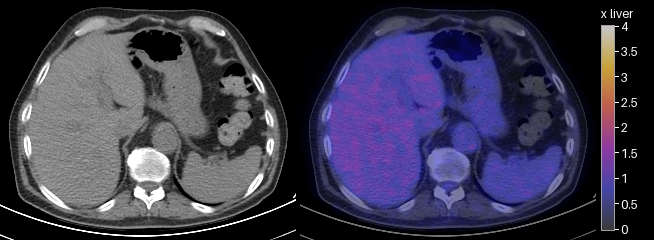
FDG PET/CT, axial slice; CT on the left, PET fused with CT on the right.
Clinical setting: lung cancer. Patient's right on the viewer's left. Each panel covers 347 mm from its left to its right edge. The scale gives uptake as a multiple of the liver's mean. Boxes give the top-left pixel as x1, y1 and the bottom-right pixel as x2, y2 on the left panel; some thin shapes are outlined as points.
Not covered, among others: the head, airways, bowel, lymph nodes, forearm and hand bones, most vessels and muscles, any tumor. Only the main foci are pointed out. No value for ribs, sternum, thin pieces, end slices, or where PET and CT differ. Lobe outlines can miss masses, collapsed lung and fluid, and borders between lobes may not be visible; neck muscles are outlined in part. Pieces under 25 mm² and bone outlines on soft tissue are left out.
Abdomen.
Liver, x1=29 y1=32 x2=145 y2=204, here 1.0 times the whole liver's mean. The pancreas is at x1=155 y1=101 x2=163 y2=107. Spleen, x1=182 y1=145 x2=261 y2=202, about 0.8 x liver. The stomach with its contents is at x1=128 y1=27 x2=207 y2=136, about 0.7 x liver. Aorta, x1=152 y1=127 x2=178 y2=152, about 0.9 x liver. IVC: x1=115 y1=123 x2=131 y2=136. Portal or splenic vein at x1=101 y1=94 x2=109 y2=102. Left paraspinal muscles x1=152 y1=197 x2=192 y2=217: about 0.4 x liver. The right paraspinal muscles are at x1=108 y1=197 x2=144 y2=216, about 0.4 x liver. Vertebrae (parts of two levels) at x1=135 y1=187 x2=143 y2=191 and x1=154 y1=187 x2=163 y2=193 and x1=135 y1=192 x2=163 y2=207. The right ribs are at x1=36 y1=63 x2=48 y2=85 and x1=22 y1=105 x2=30 y2=121 and x1=24 y1=137 x2=30 y2=157 and x1=41 y1=187 x2=69 y2=209 and x1=99 y1=200 x2=114 y2=210. The left ribs are at x1=253 y1=75 x2=264 y2=93 and x1=266 y1=111 x2=272 y2=126 and x1=267 y1=139 x2=272 y2=154 and x1=245 y1=175 x2=262 y2=196 and x1=191 y1=203 x2=212 y2=212.